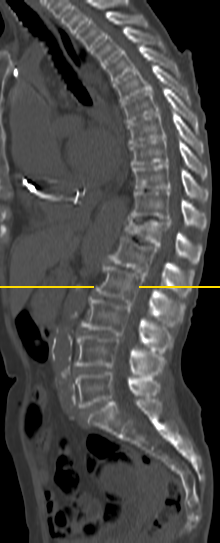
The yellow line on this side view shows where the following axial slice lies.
The line runs through the body of L2.
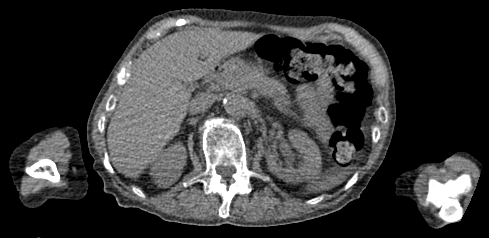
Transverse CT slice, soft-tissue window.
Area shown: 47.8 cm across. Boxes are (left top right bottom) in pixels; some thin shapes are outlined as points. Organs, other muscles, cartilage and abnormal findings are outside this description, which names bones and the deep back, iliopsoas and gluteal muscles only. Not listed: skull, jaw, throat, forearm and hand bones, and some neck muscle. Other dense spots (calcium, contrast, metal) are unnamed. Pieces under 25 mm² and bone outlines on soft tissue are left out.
Part of L1 at (213 181 243 217). L2 vertebra: outline 216,121 229,121 240,130 244,166 250,172 268,176 268,180 250,175 251,189 244,192 244,184 233,177 238,171 236,165 216,163 214,171 220,178 212,182 211,191 204,191 203,181 184,185 207,169 202,131 207,124. Left 9th rib at (379 107 386 120). The left 10th rib is at (373 127 378 141). Left 11th rib at (346 173 357 188). Left 12th rib at (309 196 321 203). Right 8th rib: (119 69 125 83). The right 9th rib is at (107 95 115 109). Right 10th rib: (99 118 104 131). The right 11th rib is at (104 153 112 171). Right 12th rib: (133 187 143 195). Left humerus: (425 174 471 207). The right humerus is at (27 158 59 181). Left deep back muscles: (233 187 297 218). Right deep back muscles at (158 189 218 217). Left psoas: (253 145 260 164). Right psoas: (190 152 200 169).